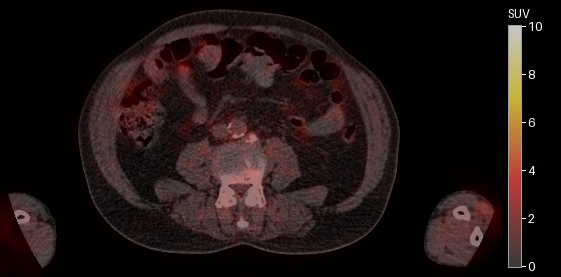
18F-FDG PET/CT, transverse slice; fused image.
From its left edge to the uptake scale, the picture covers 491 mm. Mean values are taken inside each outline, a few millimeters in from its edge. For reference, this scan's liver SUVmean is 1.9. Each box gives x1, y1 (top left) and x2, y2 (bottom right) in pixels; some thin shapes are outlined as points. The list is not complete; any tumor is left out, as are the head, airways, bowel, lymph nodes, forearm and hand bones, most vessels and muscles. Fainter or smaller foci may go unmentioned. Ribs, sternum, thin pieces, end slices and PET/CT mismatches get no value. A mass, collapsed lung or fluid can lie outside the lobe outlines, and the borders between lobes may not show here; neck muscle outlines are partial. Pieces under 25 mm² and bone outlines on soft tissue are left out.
Abdominal level.
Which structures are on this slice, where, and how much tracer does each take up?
[{"structure": "aorta", "location": "x1=229 y1=120 x2=246 y2=137", "uptake": "SUVmean 1.2, below the liver"}, {"structure": "inferior vena cava", "location": "x1=212 y1=124 x2=229 y2=137"}, {"structure": "left deep back muscles", "location": "x1=250 y1=198 x2=308 y2=237", "uptake": "SUVmean 0.7"}, {"structure": "right deep back muscles", "location": "x1=175 y1=198 x2=235 y2=237", "uptake": "SUVmean 0.7"}, {"structure": "left psoas", "location": "x1=266 y1=140 x2=297 y2=186", "uptake": "SUVmean 0.9"}, {"structure": "right psoas", "location": "x1=178 y1=141 x2=211 y2=185", "uptake": "SUVmean 0.8"}, {"structure": "vertebrae (parts of two levels)", "location": "x1=215 y1=158 x2=265 y2=206 and x1=246 y1=193 x2=255 y2=205 and x1=224 y1=195 x2=235 y2=205 and x1=238 y1=218 x2=246 y2=226"}]